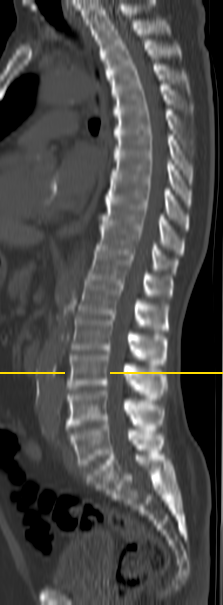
Sagittal CT along the spine; the yellow line, broken over the vertebra, marks the level of the next picture.
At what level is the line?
The line crosses the L3 vertebral body.
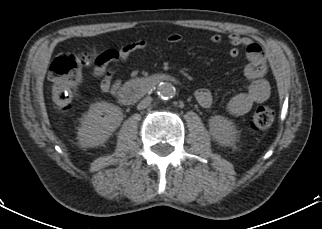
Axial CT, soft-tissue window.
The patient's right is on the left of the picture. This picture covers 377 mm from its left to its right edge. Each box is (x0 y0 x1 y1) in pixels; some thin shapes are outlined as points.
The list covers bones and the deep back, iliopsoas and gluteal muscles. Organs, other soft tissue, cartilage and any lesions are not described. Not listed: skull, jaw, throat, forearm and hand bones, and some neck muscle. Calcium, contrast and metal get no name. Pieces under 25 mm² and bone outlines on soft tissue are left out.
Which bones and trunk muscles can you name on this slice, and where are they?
Anatomy:
- L3 vertebra: outline 153,113 176,115 183,128 182,149 205,161 195,157 185,157 178,162 169,161 164,169 163,189 160,191 158,164 154,161 148,163 140,153 145,149 142,127 146,118
- Left deep back muscles: (169 163 230 201)
- Right deep back muscles: (95 163 157 200)
- Left psoas: (186 113 209 153)
- Right psoas: (116 117 138 153)